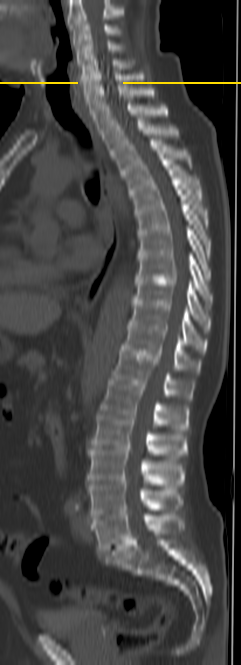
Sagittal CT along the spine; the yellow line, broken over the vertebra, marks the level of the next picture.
The slice is at C6.
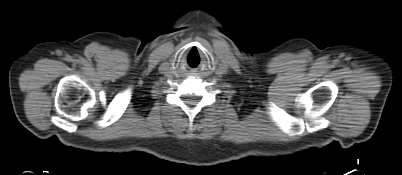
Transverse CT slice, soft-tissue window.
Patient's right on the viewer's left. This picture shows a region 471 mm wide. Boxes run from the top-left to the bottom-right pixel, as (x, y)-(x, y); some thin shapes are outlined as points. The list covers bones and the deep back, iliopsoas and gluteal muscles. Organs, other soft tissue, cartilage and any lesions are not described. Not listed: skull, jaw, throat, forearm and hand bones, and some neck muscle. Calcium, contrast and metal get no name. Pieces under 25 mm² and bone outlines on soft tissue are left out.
Anatomy:
C6 vertebra: outline (189, 78) (202, 83) (215, 81) (206, 85) (204, 90) (208, 93) (219, 91) (211, 103) (199, 109) (191, 126) (186, 112) (178, 104) (168, 102) (169, 94) (164, 91) (171, 87) (168, 81) (179, 85)
Left clavicle: (271, 106)-(304, 133)
Right clavicle: (95, 93)-(128, 126)
Left humerus: (298, 80)-(338, 116)
Right humerus: (55, 76)-(95, 120)
Left scapula: (303, 116)-(327, 131)
Right scapula: (52, 114)-(78, 131) and (100, 92)-(104, 100)
Left deep back muscles (part): (197, 109)-(220, 134)
Right deep back muscles (part): (162, 109)-(184, 131)